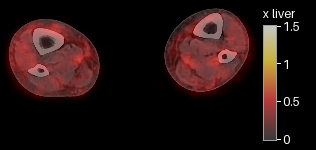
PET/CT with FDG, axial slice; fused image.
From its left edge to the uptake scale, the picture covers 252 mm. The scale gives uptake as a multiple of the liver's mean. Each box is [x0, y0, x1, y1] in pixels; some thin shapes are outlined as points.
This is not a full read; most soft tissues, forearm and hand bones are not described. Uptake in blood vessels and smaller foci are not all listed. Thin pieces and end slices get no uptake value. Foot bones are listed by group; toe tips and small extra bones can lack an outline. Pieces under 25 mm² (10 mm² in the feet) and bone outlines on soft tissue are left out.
Lower legs.
Left fibula at [218, 49, 236, 63]. The right fibula is at [29, 64, 48, 77]. Left tibia [194, 12, 223, 38]: mean uptake 0.2 times the liver's. Right tibia [32, 27, 64, 54]: mean uptake 0.1 times the liver's.